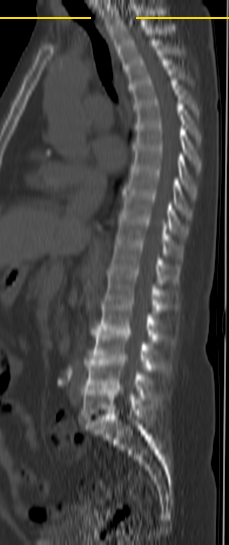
Sagittal CT along the spine; the yellow line, broken over the vertebra, marks the level of the next picture.
The slice is at T1.
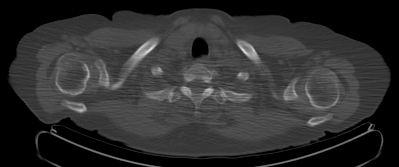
CT, axial slice, bone window.
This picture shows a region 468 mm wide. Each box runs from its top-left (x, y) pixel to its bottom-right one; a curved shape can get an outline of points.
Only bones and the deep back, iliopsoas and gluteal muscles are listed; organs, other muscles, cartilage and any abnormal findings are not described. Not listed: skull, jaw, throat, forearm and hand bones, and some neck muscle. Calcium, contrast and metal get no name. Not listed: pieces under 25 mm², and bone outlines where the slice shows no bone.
T1 vertebra at (184, 64) to (211, 82) and (181, 90) to (210, 107). Part of T2: (204, 88) to (224, 102) and (168, 92) to (179, 101) and (181, 87) to (188, 89). The left 1st rib is at (236, 71) to (249, 80). Left 2nd rib at (219, 87) to (252, 101). Right 1st rib: (151, 65) to (163, 76). The right 2nd rib is at (144, 86) to (175, 100). Left clavicle: (238, 41) to (259, 63). Right clavicle: outline (151, 39) (157, 41) (154, 46) (128, 71) (128, 62) (131, 57) and (108, 79) to (123, 90). Left humerus at (305, 70) to (339, 109). The right humerus is at (55, 54) to (89, 95). Left scapula at (282, 80) to (307, 105) and (308, 114) to (330, 125). The right scapula is at (85, 62) to (110, 91) and (63, 99) to (85, 112). The left deep back muscles are at (202, 99) to (222, 121). Right deep back muscles at (168, 96) to (192, 118).